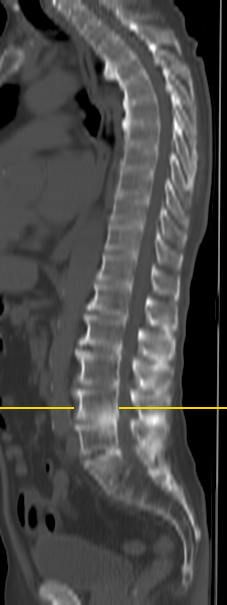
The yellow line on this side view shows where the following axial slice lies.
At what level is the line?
Level: L4.
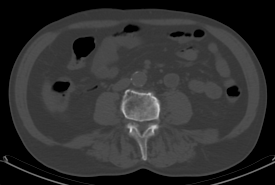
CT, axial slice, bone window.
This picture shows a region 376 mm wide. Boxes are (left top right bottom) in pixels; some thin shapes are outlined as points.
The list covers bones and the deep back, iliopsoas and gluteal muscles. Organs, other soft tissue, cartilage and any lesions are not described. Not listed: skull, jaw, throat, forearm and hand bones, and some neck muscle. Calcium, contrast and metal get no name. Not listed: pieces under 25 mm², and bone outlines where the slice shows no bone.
On this slice:
L4 vertebra: (121 93 159 121) and (129 126 154 159)
Part of L5: (152 125 157 128) and (127 124 130 127)
Left deep back muscles: (149 134 193 165)
Right deep back muscles: (91 135 138 166)
Left psoas: (165 91 190 123)
Right psoas: (94 93 116 124)